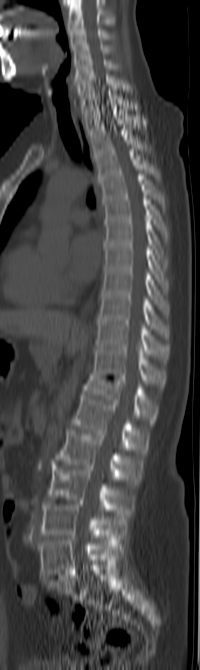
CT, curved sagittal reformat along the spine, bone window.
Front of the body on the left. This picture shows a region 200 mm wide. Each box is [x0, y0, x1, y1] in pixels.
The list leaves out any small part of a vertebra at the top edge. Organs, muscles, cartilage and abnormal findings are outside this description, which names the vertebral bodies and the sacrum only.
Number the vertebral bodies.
Vertebral levels from the top down:
- C2: [68, 0, 83, 34] (cut by the top edge)
- C3: [70, 30, 86, 45]
- C4: [74, 48, 89, 64]
- C5: [76, 64, 93, 79]
- C6: [77, 80, 94, 94]
- C7: [81, 95, 97, 111]
- T1: [85, 115, 102, 130]
- T2: [91, 135, 110, 154]
- T3: [98, 155, 119, 176]
- T4: [102, 178, 126, 199]
- T5: [105, 200, 130, 219]
- T6: [106, 220, 132, 244]
- T7: [105, 245, 132, 269]
- T8: [103, 275, 131, 294]
- T9: [101, 295, 130, 319]
- T10: [97, 320, 128, 346]
- T11: [95, 350, 125, 374]
- T12: [88, 380, 122, 400]
- L1: [75, 400, 114, 434]
- L2: [61, 433, 101, 465]
- L3: [50, 470, 89, 499]
- L4: [42, 505, 77, 534]
- L5: [41, 540, 73, 574]
- Sacrum and coccyx: [58, 565, 160, 659]